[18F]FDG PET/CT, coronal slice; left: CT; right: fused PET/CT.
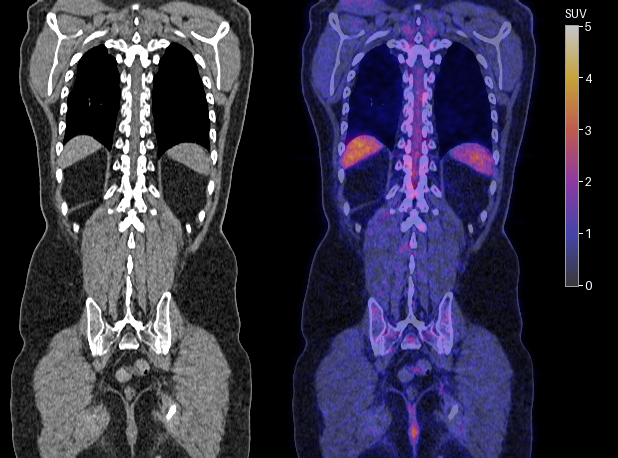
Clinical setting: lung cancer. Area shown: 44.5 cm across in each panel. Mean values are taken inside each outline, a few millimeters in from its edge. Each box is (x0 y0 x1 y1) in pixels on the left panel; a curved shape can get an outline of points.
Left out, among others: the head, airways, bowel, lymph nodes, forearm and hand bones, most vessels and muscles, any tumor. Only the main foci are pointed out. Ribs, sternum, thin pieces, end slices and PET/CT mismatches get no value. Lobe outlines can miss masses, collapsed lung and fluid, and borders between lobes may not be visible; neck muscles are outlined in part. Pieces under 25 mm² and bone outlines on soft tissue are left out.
The plane lies in the back part of the trunk.
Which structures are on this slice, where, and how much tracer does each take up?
Structures:
- Liver: (60 135 101 168); SUVmean about 2.9
- Left lower lobe: (152 43 209 157); SUVmean about 0.5
- Right lower lobe: (64 47 119 149); SUVmean about 0.6
- Right upper lobe: (101 45 103 48)
- Spleen: (166 143 209 174); SUVmean about 2.1
- Left deep back muscles: (133 212 174 318) and (139 11 159 42); SUVmean about 0.8
- Right deep back muscles: (84 218 125 320) and (111 13 133 42); SUVmean about 0.8
- Left gluteus maximus: (172 327 227 457); SUVmean about 0.7
- Right gluteus maximus: (35 327 103 457); SUVmean about 0.7
- Left gluteus medius: (170 300 187 333); SUVmean about 0.6
- Right gluteus medius: (78 312 84 327)
- Left ilium: (153 291 169 354); SUVmean about 1.2
- Left ischium: (166 404 175 421)
- Right ilium: (86 297 103 354); SUVmean about 1.2
- Sacrum: outline 127,310 129,310 135,321 140,321 142,327 150,321 150,331 157,336 155,344 158,352 153,350 148,342 137,337 136,328 127,320 105,352 99,354 100,336 106,331 106,323 113,328 117,321 122,320 and (119 336 138 348); SUVmean about 1.2
- Left scapula: outline 221,23 227,23 228,29 223,37 218,39 216,45 219,69 218,87 218,69 214,49 207,42 194,37 191,32 197,32 197,35 203,38 212,38; SUVmean about 0.6
- Right scapula: outline 48,13 53,13 58,31 63,36 75,36 81,32 81,35 77,37 60,39 56,51 55,67 51,73 50,93 48,93 48,81 49,73 53,67 57,36 46,20; SUVmean about 0.7
- Vertebrae (parts of 17 levels): (132 4 138 8) and (134 19 136 25) and (132 32 140 42) and (117 39 155 57) and (125 56 133 67) and (141 56 149 67) and (125 75 130 91) and (141 75 145 89) and (125 92 131 108) and (139 94 146 108) and (125 109 130 123) and (139 111 145 125) and (125 126 129 136) and (139 128 144 138) and (123 141 127 153) and (139 143 144 153) and (121 156 128 174) and (137 156 145 174) and (118 175 130 205) and (133 175 145 204) and (116 199 124 211) and (139 199 146 211) and (108 208 112 213) and (123 208 140 230) and (150 208 155 213) and (118 221 122 230) and (141 223 143 232) and (127 233 134 247) and (127 255 132 273) and (126 276 131 292) and (125 293 129 305); SUVmean about 1.4
- Right ribs: (83 32 105 44) and (106 39 116 46) and (70 54 79 65) and (116 54 122 63) and (65 71 72 82) and (120 71 125 82) and (60 88 66 97) and (122 88 124 98) and (60 103 65 113) and (121 105 124 115) and (119 120 124 132) and (59 122 64 134) and (115 139 122 147) and (56 143 61 155) and (114 161 119 168) and (56 171 61 181) and (105 188 114 196) and (62 203 65 213) and (73 223 77 230)
- Left ribs: (174 32 184 37) and (158 39 168 48) and (152 54 158 63) and (195 56 204 68) and (146 73 151 82) and (203 77 209 87) and (145 88 149 98) and (207 94 213 104) and (146 105 149 115) and (209 111 214 121) and (145 122 149 132) and (210 130 215 142) and (146 141 152 147) and (211 152 216 164) and (147 161 152 170) and (208 180 213 194) and (149 186 158 196) and (199 210 204 220) and (186 225 190 232)